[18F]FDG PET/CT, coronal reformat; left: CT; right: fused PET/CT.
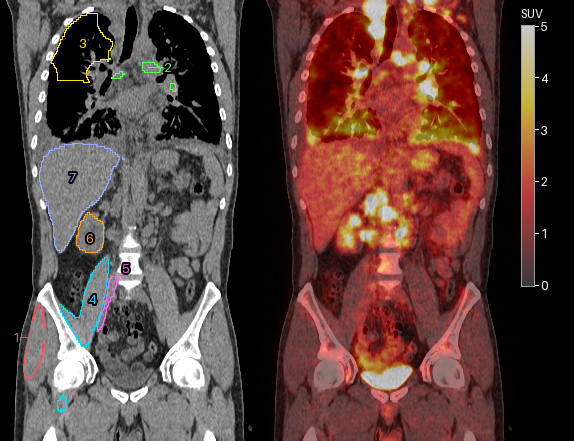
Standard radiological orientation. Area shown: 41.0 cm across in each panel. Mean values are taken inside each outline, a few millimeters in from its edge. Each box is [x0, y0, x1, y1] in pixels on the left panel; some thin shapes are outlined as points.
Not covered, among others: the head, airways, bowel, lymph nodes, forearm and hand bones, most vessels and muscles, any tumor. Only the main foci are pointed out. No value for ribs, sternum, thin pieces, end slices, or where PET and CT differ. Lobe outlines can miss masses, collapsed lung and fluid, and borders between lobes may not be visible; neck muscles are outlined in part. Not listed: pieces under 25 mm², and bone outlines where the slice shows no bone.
The plane lies in the middle of the trunk.
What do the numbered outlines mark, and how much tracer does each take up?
1: right gluteus medius, SUVmean 0.6
2: pulmonary artery, SUVmean 1.9
3: right upper lobe, SUVmean 1.5
4: right iliopsoas, SUVmean 0.8
5: right iliac vein, SUVmean 1.8
6: right kidney, SUVmean 3.0
7: liver, SUVmean 2.1
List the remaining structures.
Left adrenal gland: [156, 176, 169, 192]
Right adrenal gland: [105, 175, 114, 192]
Urinary bladder: [106, 360, 151, 387]; peak above SUV 5, the top of the scale
Pancreas: [174, 175, 188, 189]; SUVmean 1.2
Spleen: outline 189,143 202,144 212,152 218,161 223,181 221,192 217,196 209,192 211,180 205,172 203,156 195,155 190,151 176,147 179,144; SUVmean 1.9
Stomach: [151, 150, 178, 172]; SUVmean 2.8
Myocardium: [151, 116, 157, 125]
Left atrium: [116, 88, 148, 115]; SUVmean 1.7
Aorta: [130, 160, 146, 217] and [134, 38, 152, 53]; SUVmean 1.8
Left iliac vein: [130, 285, 146, 301] and [156, 323, 164, 341]; SUVmean 1.2
Left gluteus medius: [210, 302, 230, 371]; SUVmean 0.7
Left gluteus minimus: [200, 315, 217, 374]; SUVmean 0.7
Right gluteus minimus: [45, 312, 57, 361]; SUVmean 0.7
Left iliopsoas: [148, 263, 202, 344] and [191, 396, 204, 412]; SUVmean 0.8
Left ilium and acetabulum: outline 209,281 212,281 219,291 219,297 210,306 199,327 198,341 196,342 199,357 183,359 175,367 170,367 168,370 169,380 164,380 160,371 164,357 171,347 183,337 183,334 194,320 203,301; SUVmean 1.1
Left pubic bone: [130, 387, 147, 402]; SUVmean 1.4
Right ilium and acetabulum: outline 45,283 49,283 56,307 72,332 74,339 91,355 97,370 91,382 87,382 87,373 77,363 74,361 62,361 57,357 60,342 56,323 45,306 37,299; SUVmean 1.2
Right pubic bone: [111, 388, 127, 402]; SUVmean 1.3
Left femur: [172, 358, 204, 389] and [203, 430, 215, 440]; SUVmean 0.6
Right femur: [53, 358, 83, 391] and [43, 426, 56, 440]; SUVmean 0.5
Vertebrae (parts of three levels): [124, 238, 135, 247] and [118, 253, 140, 273] and [120, 280, 138, 288]; SUVmean 2.1
Right ribs: [82, 8, 92, 12] and [64, 19, 71, 25] and [52, 36, 58, 44] and [46, 53, 52, 59] and [41, 71, 47, 80] and [39, 92, 44, 102] and [35, 111, 40, 123] and [31, 135, 35, 149] and [32, 165, 36, 175] and [40, 199, 45, 207]
Left ribs: [163, 8, 174, 12] and [184, 17, 191, 22] and [201, 32, 206, 40] and [207, 47, 213, 55] and [211, 64, 217, 72] and [215, 84, 220, 95] and [219, 109, 224, 119] and [226, 135, 230, 147] and [227, 163, 231, 175] and [219, 199, 223, 207]
On PET there is increased uptake at [83, 233, 91, 245], [89, 216, 99, 226] and [100, 231, 113, 241], in or next to the right kidney (highest among them: peak above SUV 5, the top of the scale).
Increased uptake in the right lung field covers [102, 0, 127, 53] (peak above SUV 5, the top of the scale). Increased uptake in the chest, left of the midline, next to the pulmonary artery covers [153, 60, 182, 98] (peak above SUV 5, the top of the scale). A focus of increased uptake lies in the chest, left of the midline, next to the pulmonary artery and the aorta, at [131, 51, 155, 65]; peak above SUV 5, the top of the scale. There is a focus of increased uptake in the chest, right of the midline, next to the right upper lobe (peak above SUV 5, the top of the scale), at [91, 60, 108, 78]. A focus of increased uptake lies in the lower neck, left of the midline, at [146, 0, 153, 3]; peak above SUV 5, the top of the scale. A focus of increased uptake lies in the lower neck, left of the midline, next to a left rib, at [163, 0, 177, 7]; peak above SUV 5, the top of the scale.
There is also increased uptake at [105, 190, 136, 220], [135, 225, 146, 243] and [207, 141, 217, 153] (highest among them: peak above SUV 5, the top of the scale).